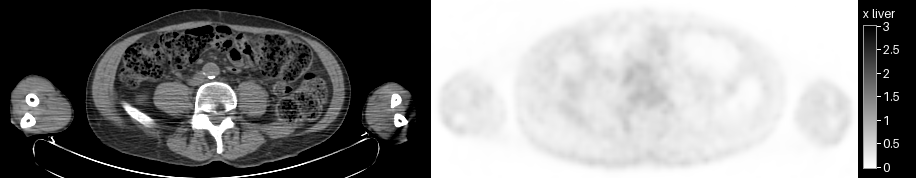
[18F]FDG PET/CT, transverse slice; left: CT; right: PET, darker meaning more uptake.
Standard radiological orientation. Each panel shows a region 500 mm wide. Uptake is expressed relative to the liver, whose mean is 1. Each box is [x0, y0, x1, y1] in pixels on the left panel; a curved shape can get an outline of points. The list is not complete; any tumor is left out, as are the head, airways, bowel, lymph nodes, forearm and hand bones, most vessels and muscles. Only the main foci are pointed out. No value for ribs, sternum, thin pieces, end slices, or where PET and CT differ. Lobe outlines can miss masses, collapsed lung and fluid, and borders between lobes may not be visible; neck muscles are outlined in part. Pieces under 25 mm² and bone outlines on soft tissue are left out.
Lower abdomen, at the iliac crests.
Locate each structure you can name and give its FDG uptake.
Right kidney: [139, 95, 144, 100]. Aorta: [203, 63, 218, 77]. Left deep back muscles [224, 126, 262, 157]: mean uptake 0.3 times the liver's. Right deep back muscles [168, 129, 213, 159]: mean uptake 0.3 times the liver's. Left psoas, [238, 82, 265, 115], mean uptake 0.2 times the liver's. Right psoas, [154, 83, 190, 114], mean uptake 0.3 times the liver's. The right ilium is at [126, 106, 147, 124]. The vertebrae (parts of two levels) are at [192, 82, 235, 152] and [193, 117, 201, 126], mean uptake 0.7 times the liver's.